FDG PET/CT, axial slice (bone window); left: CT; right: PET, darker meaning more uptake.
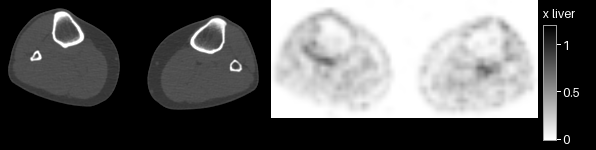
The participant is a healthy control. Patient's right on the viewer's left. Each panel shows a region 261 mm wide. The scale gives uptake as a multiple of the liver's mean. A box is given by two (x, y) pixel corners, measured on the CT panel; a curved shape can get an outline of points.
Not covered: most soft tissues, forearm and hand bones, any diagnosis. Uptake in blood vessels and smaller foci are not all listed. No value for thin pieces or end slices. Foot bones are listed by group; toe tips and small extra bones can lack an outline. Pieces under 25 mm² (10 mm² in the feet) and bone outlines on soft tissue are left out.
Lower legs.
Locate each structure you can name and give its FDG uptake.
On this slice:
Left fibula: (229, 59)-(242, 72)
Right fibula: (30, 50)-(41, 61)
Left tibia: (190, 17)-(226, 54); mean uptake 0.1 times the liver's
Right tibia: (51, 10)-(84, 48); mean uptake 0.1 times the liver's